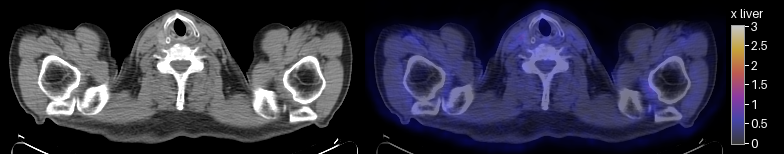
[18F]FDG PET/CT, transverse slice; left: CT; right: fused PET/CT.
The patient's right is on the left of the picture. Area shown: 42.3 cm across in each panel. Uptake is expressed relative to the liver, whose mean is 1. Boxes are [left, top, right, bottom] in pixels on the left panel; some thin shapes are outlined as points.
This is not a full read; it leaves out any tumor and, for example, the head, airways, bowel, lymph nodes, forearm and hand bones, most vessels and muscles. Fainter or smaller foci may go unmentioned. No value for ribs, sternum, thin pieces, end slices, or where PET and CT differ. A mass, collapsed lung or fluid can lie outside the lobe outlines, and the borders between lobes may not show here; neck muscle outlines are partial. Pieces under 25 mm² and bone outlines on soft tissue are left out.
Lower neck.
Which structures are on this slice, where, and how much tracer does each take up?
The right lobe of the thyroid is at [159, 32, 164, 43]. The left paraspinal muscles (part) are at [188, 82, 207, 107], about 0.3 x liver. The right paraspinal muscles (part) are at [151, 80, 173, 104], about 0.3 x liver. Left clavicle, [254, 90, 277, 115], about 0.1 x liver. The right clavicle is at [77, 85, 107, 113], about 0.2 x liver. Left humerus, [283, 56, 324, 103], about 0.1 x liver. Right humerus [38, 55, 79, 100]: about 0.2 x liver. The left scapula is at [290, 104, 315, 120]. Right scapula, [47, 93, 76, 113], about 0.3 x liver. The cervical vertebrae (parts of two levels) are at [154, 46, 204, 83] and [176, 78, 184, 108].